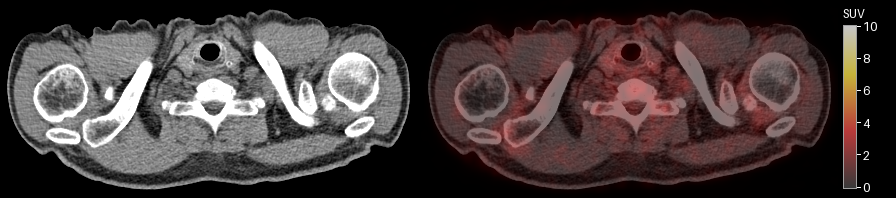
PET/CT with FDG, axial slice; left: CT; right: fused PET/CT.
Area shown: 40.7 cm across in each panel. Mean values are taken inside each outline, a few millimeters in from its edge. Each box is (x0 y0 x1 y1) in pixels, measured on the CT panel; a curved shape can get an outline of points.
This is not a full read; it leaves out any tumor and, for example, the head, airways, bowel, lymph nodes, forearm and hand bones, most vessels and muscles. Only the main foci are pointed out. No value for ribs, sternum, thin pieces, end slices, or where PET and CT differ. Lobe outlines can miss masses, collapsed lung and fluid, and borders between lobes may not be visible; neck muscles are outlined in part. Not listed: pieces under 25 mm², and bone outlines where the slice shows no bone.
The slice passes through the thoracic inlet.
On this slice:
Left lobe of the thyroid: (227 43 239 68)
Right lobe of the thyroid: (178 43 199 70)
Left paraspinal muscles: (222 117 247 148); mean SUV 1.3
Right paraspinal muscles: (176 118 206 148); mean SUV 1.1
Left clavicle: outline 257,43 276,61 292,101 306,114 316,115 316,124 306,126 291,116 256,55; mean SUV 0.5
Right clavicle: outline 144,62 148,62 150,68 131,116 107,141 90,145 83,137 83,122 107,114; mean SUV 0.8
Left humerus: (328 52 379 112); mean SUV 0.5
Right humerus: (33 64 87 122); mean SUV 0.4
Left scapula: (298 82 317 114) and (345 116 373 135) and (323 95 337 111); mean SUV 0.8
Right scapula: (47 126 80 143) and (106 89 111 98); mean SUV 0.8
Vertebrae (parts of two levels): (196 78 232 99) and outline 228,94 231,100 249,100 257,111 253,114 227,113 215,130 198,114 170,113 174,102 198,102 208,115 217,115 227,104 221,98 and (196 94 204 99); mean SUV 1.9
Right rib: (162 102 169 107)
Left rib: (255 98 263 105)